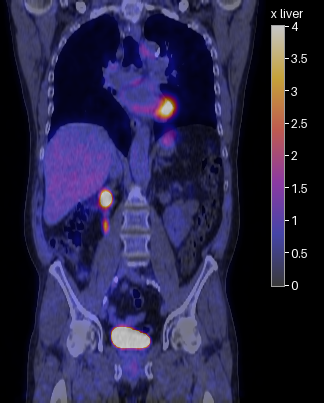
FDG PET/CT, coronal reformat; fused image.
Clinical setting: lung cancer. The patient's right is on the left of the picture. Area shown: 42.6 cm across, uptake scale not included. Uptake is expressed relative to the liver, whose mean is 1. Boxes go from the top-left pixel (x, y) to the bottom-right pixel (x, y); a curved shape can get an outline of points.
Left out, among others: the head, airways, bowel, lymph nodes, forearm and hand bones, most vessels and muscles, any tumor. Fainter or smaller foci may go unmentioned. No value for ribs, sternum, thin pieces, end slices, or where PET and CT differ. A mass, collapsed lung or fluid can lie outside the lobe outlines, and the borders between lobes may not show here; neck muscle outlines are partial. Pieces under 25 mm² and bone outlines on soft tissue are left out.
The plane lies in the middle of the trunk.
Left adrenal gland: (153, 159) to (159, 171). The urinary bladder is at (112, 328) to (149, 346), peak above 4 times the liver's mean, the top of the scale. Liver (43, 125) to (116, 224): here 1.1 times the whole liver's mean. Left lower lobe (154, 97) to (215, 136): mean uptake 0.3 times the liver's. The right lower lobe is at (48, 94) to (129, 155), mean uptake 0.3 times the liver's. Right middle lobe (53, 81) to (111, 102): mean uptake 0.2 times the liver's. Left upper lobe, (145, 16) to (213, 108), mean uptake 0.3 times the liver's. Right upper lobe, (55, 16) to (118, 90), mean uptake 0.2 times the liver's. Spleen: (207, 147) to (211, 152). Stomach, (156, 134) to (174, 155), mean uptake 0.9 times the liver's. The myocardium is at (160, 106) to (171, 118), peak above 4 times the liver's mean, the top of the scale. The left atrium is at (120, 84) to (159, 115), mean uptake 0.9 times the liver's. The aorta is at (130, 125) to (149, 180) and (143, 41) to (157, 55), mean uptake 0.7 times the liver's. Left iliac artery at (141, 275) to (159, 290). Right iliac artery at (111, 278) to (117, 286) and (103, 297) to (107, 308). The left common iliac vein is at (127, 269) to (138, 283). Left iliac vein: (160, 306) to (165, 315). The right common iliac vein is at (117, 266) to (127, 277). Right iliac vein: (99, 309) to (105, 318). Inferior vena cava at (110, 156) to (121, 183). Portal and splenic vein at (163, 162) to (170, 165). Pulmonary artery (108, 72) to (138, 86) and (149, 59) to (164, 71): mean uptake 0.7 times the liver's. The left gluteus medius is at (209, 272) to (224, 327), mean uptake 0.4 times the liver's. Right gluteus medius, (40, 281) to (56, 333), mean uptake 0.5 times the liver's. Left gluteus minimus, (198, 284) to (212, 330), mean uptake 0.3 times the liver's. Right gluteus minimus, (55, 281) to (66, 327), mean uptake 0.4 times the liver's. Left iliopsoas outline (152, 212) (155, 212) (167, 241) (178, 286) (185, 287) (195, 277) (201, 266) (195, 286) (192, 287) (192, 290) (181, 305) (178, 305) (173, 311) (168, 311) (166, 308) (152, 268) and (191, 359) to (201, 368): mean uptake 0.4 times the liver's. The right iliopsoas is at outline (115, 212) (118, 212) (116, 268) (96, 315) (90, 315) (90, 312) (81, 305) (71, 290) (67, 278) (71, 278) (79, 291) (85, 291) (86, 287) (89, 286) (98, 247) and (67, 362) to (74, 371), mean uptake 0.5 times the liver's. The left ilium and acetabulum are at outline (206, 256) (212, 256) (217, 268) (203, 281) (199, 291) (194, 309) (196, 324) (182, 324) (174, 333) (169, 333) (168, 346) (163, 349) (163, 328) (166, 319) (169, 318) (171, 312) (175, 312) (176, 309) (183, 305) (194, 290) (201, 277), mean uptake 0.4 times the liver's. The left inferior pubic (ischiopubic) ramus is at (144, 362) to (151, 377). Right ilium and acetabulum, outline (57, 259) (75, 299) (86, 312) (90, 312) (90, 315) (95, 316) (99, 322) (102, 331) (101, 352) (98, 349) (98, 341) (95, 340) (91, 333) (88, 333) (87, 330) (73, 330) (70, 327) (72, 316) (67, 297) (57, 278) (53, 277) (49, 271) (50, 266), mean uptake 0.6 times the liver's. The right inferior pubic (ischiopubic) ramus is at (114, 366) to (121, 380). Left clavicle at (180, 0) to (187, 11). The right clavicle is at (76, 3) to (85, 11). The left femur is at (171, 322) to (201, 352) and (203, 391) to (212, 402), mean uptake 0.2 times the liver's. The right femur is at (67, 328) to (95, 355) and (51, 378) to (66, 402), mean uptake 0.4 times the liver's. The left humerus is at (218, 0) to (239, 8), mean uptake 0.2 times the liver's. Right humerus, (25, 0) to (51, 15), mean uptake 0.2 times the liver's. Right scapula at (60, 0) to (66, 5). Vertebrae (parts of 7 levels), (124, 0) to (136, 2) and (122, 3) to (140, 18) and (131, 19) to (135, 21) and (125, 187) to (146, 205) and (122, 212) to (148, 230) and (121, 234) to (149, 255) and (129, 262) to (135, 265) and (139, 262) to (141, 265), mean uptake 0.6 times the liver's. Right ribs at (90, 6) to (106, 18) and (108, 6) to (121, 11) and (70, 25) to (78, 30) and (59, 37) to (65, 46) and (52, 56) to (57, 65) and (48, 72) to (52, 80) and (48, 87) to (52, 96) and (48, 103) to (52, 115) and (45, 125) to (49, 133) and (40, 147) to (42, 158). Left ribs at (141, 3) to (150, 8) and (163, 9) to (177, 18) and (188, 25) to (197, 30) and (204, 34) to (210, 43) and (211, 50) to (216, 58) and (213, 66) to (218, 74) and (215, 84) to (219, 93) and (215, 103) to (220, 115) and (218, 125) to (222, 136) and (223, 147) to (227, 155) and (224, 181) to (227, 190).
Further areas of uptake in the abdomen or pelvis: (99, 191) to (112, 208) and (103, 219) to (107, 230); highest among them: peak above 4 times the liver's mean, the top of the scale.